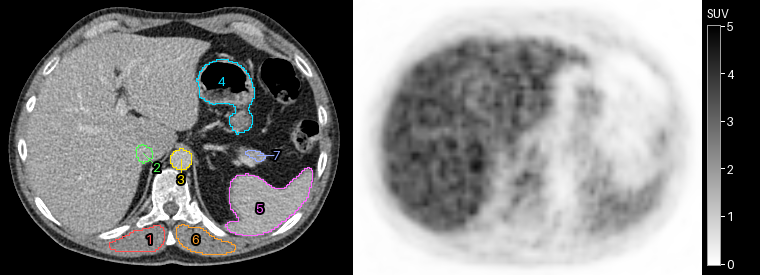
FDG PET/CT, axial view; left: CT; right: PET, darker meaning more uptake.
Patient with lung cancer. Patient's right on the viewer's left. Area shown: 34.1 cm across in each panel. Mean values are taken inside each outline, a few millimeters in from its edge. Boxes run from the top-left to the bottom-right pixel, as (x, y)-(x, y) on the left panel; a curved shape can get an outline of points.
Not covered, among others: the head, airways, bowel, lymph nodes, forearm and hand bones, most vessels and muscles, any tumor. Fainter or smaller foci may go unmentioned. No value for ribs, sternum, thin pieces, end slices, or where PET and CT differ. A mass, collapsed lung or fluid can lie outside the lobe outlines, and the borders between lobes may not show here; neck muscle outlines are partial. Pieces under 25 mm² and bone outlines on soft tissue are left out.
Abdominal level.
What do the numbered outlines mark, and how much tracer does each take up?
1: right deep back muscles, SUVmean about 0.8
2: inferior vena cava, SUVmean about 2.2
3: aorta, SUVmean about 2.0
4: stomach, SUVmean about 1.0
5: spleen, SUVmean about 2.0
6: left deep back muscles, SUVmean about 0.8
7: pancreas
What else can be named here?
Liver: (27, 33)-(209, 232); SUVmean about 3.1
Portal and splenic vein: (115, 95)-(129, 115) and (239, 156)-(257, 167) and (115, 73)-(126, 87)
Vertebrae (parts of two levels): (138, 170)-(198, 226) and (167, 232)-(174, 244); SUVmean about 2.1
Right ribs: (44, 58)-(57, 74) and (27, 96)-(34, 110) and (19, 141)-(26, 160) and (36, 199)-(60, 224) and (101, 225)-(129, 237)
Left ribs: (296, 58)-(311, 75) and (319, 107)-(326, 124) and (318, 153)-(326, 175) and (191, 202)-(223, 235) and (272, 215)-(300, 235)